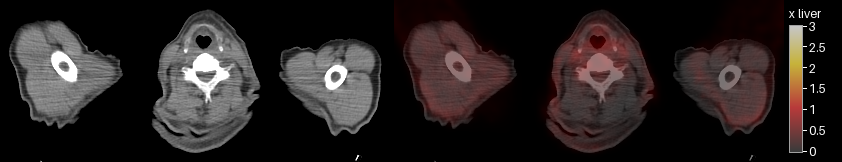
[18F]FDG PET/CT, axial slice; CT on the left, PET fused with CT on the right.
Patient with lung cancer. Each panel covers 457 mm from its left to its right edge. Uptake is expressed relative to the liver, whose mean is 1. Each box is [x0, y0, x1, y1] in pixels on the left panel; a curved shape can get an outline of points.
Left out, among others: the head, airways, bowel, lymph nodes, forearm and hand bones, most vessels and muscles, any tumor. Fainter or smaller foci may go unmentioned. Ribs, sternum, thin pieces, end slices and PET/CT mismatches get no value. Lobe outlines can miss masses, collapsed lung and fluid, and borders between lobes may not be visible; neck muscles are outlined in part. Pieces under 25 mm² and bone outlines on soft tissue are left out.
The slice passes through the middle of the neck.
[{"structure": "left deep back muscles (part)", "location": "[214, 99, 222, 107]"}, {"structure": "right deep back muscles (part)", "location": "[183, 101, 195, 111]"}, {"structure": "left humerus", "location": "[325, 65, 346, 88]", "uptake": "mean uptake 0.1 times the liver's"}, {"structure": "right humerus", "location": "[51, 52, 76, 80]", "uptake": "mean uptake 0.3 times the liver's"}, {"structure": "cervical vertebrae (parts of two levels)", "location": "[196, 53, 212, 63] and outline 211,60 216,60 221,68 231,66 227,71 228,76 214,85 209,92 210,99 206,100 205,92 197,84 184,78 182,68 192,69 195,61 203,64"}]